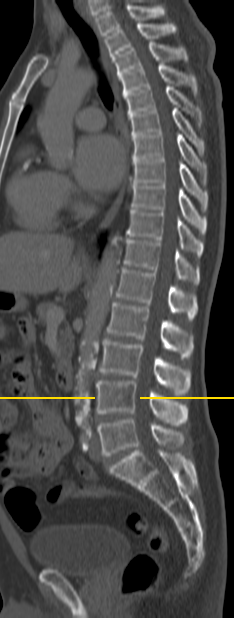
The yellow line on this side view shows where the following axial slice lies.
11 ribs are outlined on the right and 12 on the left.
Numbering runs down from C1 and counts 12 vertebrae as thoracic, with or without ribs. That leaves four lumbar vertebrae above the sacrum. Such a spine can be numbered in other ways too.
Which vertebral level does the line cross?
Level: L3.
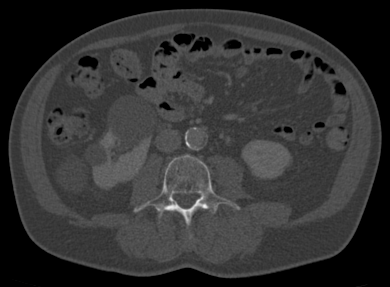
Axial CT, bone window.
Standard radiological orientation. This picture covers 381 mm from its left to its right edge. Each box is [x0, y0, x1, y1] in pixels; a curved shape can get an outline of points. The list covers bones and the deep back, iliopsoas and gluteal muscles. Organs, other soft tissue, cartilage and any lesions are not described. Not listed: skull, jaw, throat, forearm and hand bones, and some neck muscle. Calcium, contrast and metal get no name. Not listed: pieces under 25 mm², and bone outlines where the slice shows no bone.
Labeled structures:
L3 vertebra: outline 183,155 198,158 206,164 213,193 232,201 239,208 219,203 213,213 212,209 199,206 190,217 189,225 175,209 163,209 160,213 155,206 147,205 134,211 134,207 159,196 168,164
Left deep back muscles: [196, 210, 258, 260]
Right deep back muscles: [120, 214, 184, 259]
Left psoas: [213, 157, 242, 197]
Right psoas: [133, 155, 161, 202]